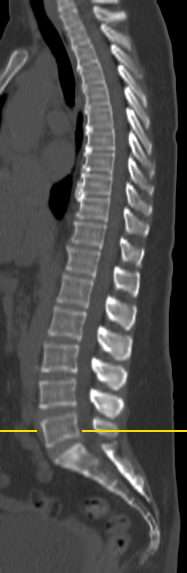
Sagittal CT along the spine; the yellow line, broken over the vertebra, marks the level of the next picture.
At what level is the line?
Level: L5.
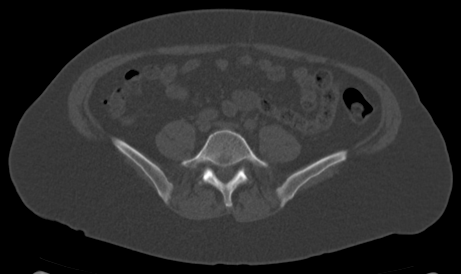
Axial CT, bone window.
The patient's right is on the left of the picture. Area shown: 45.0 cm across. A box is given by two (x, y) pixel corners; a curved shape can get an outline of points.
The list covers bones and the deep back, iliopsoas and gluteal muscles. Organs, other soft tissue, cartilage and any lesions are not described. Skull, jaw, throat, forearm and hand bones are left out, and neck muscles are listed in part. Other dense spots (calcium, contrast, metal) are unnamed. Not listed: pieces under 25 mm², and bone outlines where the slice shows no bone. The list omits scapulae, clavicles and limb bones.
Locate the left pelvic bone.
Outline (338, 150) (347, 150) (345, 159) (306, 180) (293, 197) (280, 206) (275, 190) (287, 178).
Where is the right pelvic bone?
Outline (112, 137) (133, 147) (162, 170) (173, 186) (168, 203) (158, 194) (141, 167) (114, 145).
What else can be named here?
Right paraspinal muscles: (175, 180)-(222, 217)
Left paraspinal muscles: (235, 186)-(273, 220)
Left psoas muscle: (257, 126)-(297, 160)
L5: (181, 130)-(266, 168) and outline (207, 170) (211, 170) (224, 184) (242, 170) (248, 180) (240, 183) (231, 192) (231, 205) (224, 203) (223, 194) (216, 186) (204, 182) (203, 177)
Right gluteus medius: (121, 158)-(148, 182)
Left gluteus medius: (304, 174)-(333, 189)
Right psoas muscle: (157, 121)-(196, 157)